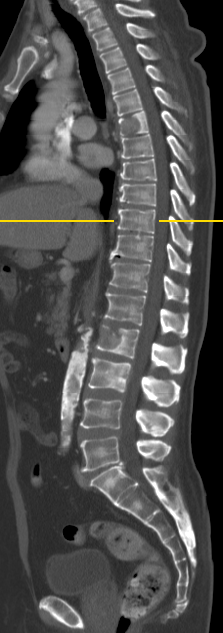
The yellow line on this side view shows where the following axial slice lies.
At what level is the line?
Level: T10.
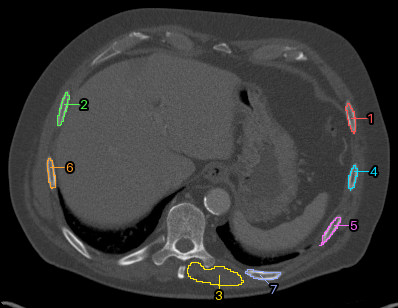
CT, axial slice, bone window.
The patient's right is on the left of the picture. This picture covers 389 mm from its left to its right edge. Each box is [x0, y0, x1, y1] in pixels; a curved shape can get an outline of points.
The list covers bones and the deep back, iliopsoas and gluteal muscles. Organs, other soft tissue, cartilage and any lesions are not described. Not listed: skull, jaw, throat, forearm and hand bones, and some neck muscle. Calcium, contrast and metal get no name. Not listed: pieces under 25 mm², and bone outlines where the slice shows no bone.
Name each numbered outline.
1: left 7th rib
2: right 7th rib
3: left deep back muscles
4: left 8th rib
5: left 9th rib
6: right 8th rib
7: left 10th rib
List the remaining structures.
Part of T9: [178, 266, 184, 278]
T10 vertebra: [153, 203, 213, 267]
Right 6th rib: [91, 41, 118, 64]
Right 9th rib: [64, 228, 90, 258]
Right 10th rib: [119, 246, 150, 264] and [156, 236, 164, 242]
Sternum: [215, 43, 229, 51]
Right deep back muscles: [127, 260, 177, 278]